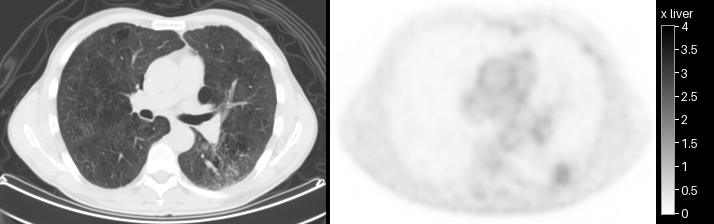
FDG PET/CT, axial slice (lung window); left: CT; right: PET, darker meaning more uptake.
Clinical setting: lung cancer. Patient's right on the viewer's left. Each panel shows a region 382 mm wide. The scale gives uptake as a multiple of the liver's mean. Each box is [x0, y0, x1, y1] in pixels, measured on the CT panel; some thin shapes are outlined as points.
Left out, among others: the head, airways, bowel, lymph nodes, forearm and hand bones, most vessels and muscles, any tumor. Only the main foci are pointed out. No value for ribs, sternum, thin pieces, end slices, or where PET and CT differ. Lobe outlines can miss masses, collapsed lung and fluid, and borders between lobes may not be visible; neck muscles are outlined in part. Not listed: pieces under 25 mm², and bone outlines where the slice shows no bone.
Thoracic level.
| Structure | Location | Uptake |
|---|---|---|
| lower lobe of the left lung | [178, 127, 265, 189] | about 0.3 x liver |
| lower lobe of the right lung | [66, 116, 169, 188] | about 0.2 x liver |
| upper lobe of the left lung | [183, 25, 277, 143] | about 0.2 x liver |
| upper lobe of the right lung | [56, 22, 184, 144] | about 0.1 x liver |
| aorta | [147, 58, 177, 88] and [167, 126, 193, 151] | about 0.7 x liver |
| pulmonary artery | outline 187,56 198,59 202,65 202,78 196,90 162,110 138,107 138,98 160,94 177,84 179,63 and [206, 121, 219, 137] | about 0.8 x liver |
| left paraspinal muscles | [165, 188, 197, 205] | about 0.5 x liver |
| right paraspinal muscles | [127, 187, 155, 205] | about 0.6 x liver |
| left scapula | outline 297,123 299,123 301,127 297,139 276,162 271,164 286,147 | - |
| right scapula | outline 25,125 31,129 41,149 55,162 62,164 65,170 55,165 38,147 30,142 24,130 | - |
| sternum | [153, 20, 184, 29] | - |
| vertebra | [147, 144, 175, 173] and [145, 181, 176, 195] | about 0.7 x liver |
| right ribs | [61, 43, 75, 63] and [49, 80, 56, 97] and [49, 116, 58, 134] and [63, 154, 79, 181] | - |
| left ribs | [257, 44, 274, 65] and [277, 86, 284, 102] and [274, 118, 282, 135] and [255, 151, 270, 175] and [176, 172, 214, 196] | - |